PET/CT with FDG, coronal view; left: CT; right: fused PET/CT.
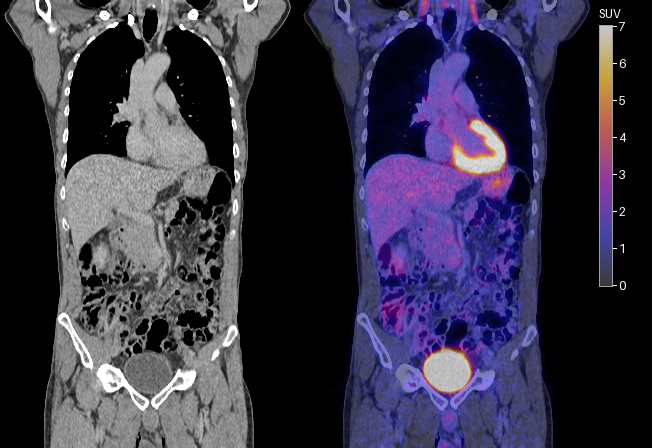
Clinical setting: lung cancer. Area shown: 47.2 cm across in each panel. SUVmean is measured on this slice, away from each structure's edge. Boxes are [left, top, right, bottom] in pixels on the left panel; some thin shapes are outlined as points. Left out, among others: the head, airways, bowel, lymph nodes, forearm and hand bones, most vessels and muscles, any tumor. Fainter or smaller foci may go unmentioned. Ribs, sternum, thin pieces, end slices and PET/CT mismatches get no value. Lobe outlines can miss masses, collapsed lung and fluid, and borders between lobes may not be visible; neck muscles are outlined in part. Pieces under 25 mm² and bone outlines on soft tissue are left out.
The plane lies in the middle of the trunk.
On this slice:
- Bladder: [124, 356, 171, 391]; peak above the display maximum of SUV 7
- Gallbladder: [108, 219, 118, 228]
- Right kidney: [95, 244, 107, 267]
- Liver: [65, 156, 179, 252]; mean SUV 2.3
- Lower lobe of the left lung: [201, 126, 233, 181]; mean SUV 0.4
- Lower lobe of the right lung: [65, 120, 125, 175]; mean SUV 0.4
- Middle lobe of the right lung: [84, 112, 128, 136]; mean SUV 0.5
- Upper lobe of the left lung: [164, 28, 230, 136]; mean SUV 0.4
- Upper lobe of the right lung: [68, 22, 143, 123]; mean SUV 0.4
- Pancreas: [126, 219, 151, 246] and [164, 201, 177, 220]; mean SUV 1.9
- Stomach with its contents: [181, 167, 215, 194]; mean SUV 3.0; in or next to it: peak above the display maximum of SUV 7
- Left lobe of the thyroid: [157, 13, 162, 29]
- Right lobe of the thyroid: [137, 9, 143, 16]
- Heart muscle: outline 171,126 188,127 204,142 207,148 207,158 203,164 194,168 172,168 158,162 155,155 156,146 162,156 175,163 190,165 201,158 202,152 198,142 185,132 172,130 169,128; above the display maximum of SUV 7
- Right atrium: [126, 124, 153, 160]; mean SUV 1.8
- Left ventricle: [156, 127, 201, 164]; mean SUV 3.9
- Aorta: [142, 54, 170, 134]; mean SUV 1.6
- Left external iliac artery: [189, 351, 193, 355]
- Right common iliac artery: [145, 292, 149, 299]
- Right iliac artery: [114, 337, 116, 342]
- Left external iliac or femoral vein: [183, 354, 193, 366]; mean SUV 1.4
- Right iliac vein: [110, 343, 118, 357]
- Portal or splenic vein: outline 124,202 127,202 129,210 143,212 150,216 152,224 147,224 143,220 137,220 132,216 124,215 117,211 118,206 and [164, 210, 166, 213]; mean SUV 1.7
- Pulmonary artery: [153, 82, 175, 110]; mean SUV 1.8
- Right gluteus medius: [57, 341, 62, 363]
- Right gluteus minimus: [62, 328, 75, 366]; mean SUV 0.7
- Left iliopsoas muscle: [194, 332, 226, 402]; mean SUV 0.8
- Right iliopsoas muscle: [75, 326, 110, 365] and [77, 390, 97, 410]; mean SUV 0.8
- Left pubis: outline 178,369 181,373 193,371 193,381 185,389 173,389 170,391 156,410 151,404 152,397 166,387; mean SUV 1.5
- Left iliac bone: [223, 324, 237, 346]; mean SUV 0.9
- Left pelvic bone: [213, 349, 218, 359]
- Right pelvic bone: outline 102,364 108,364 119,369 128,385 146,399 147,404 144,410 138,408 133,402 131,394 126,387 119,387 114,391 106,391 104,389 97,374; mean SUV 1.2
- Right iliac bone: outline 60,313 66,313 69,317 76,335 83,343 91,360 90,368 89,366 84,366 80,352 76,350 70,332 58,320; mean SUV 1.1
- Left clavicle: [188, 9, 197, 20]
- Right clavicle: [100, 11, 108, 20]
- Left humerus: [243, 0, 256, 10]; mean SUV 0.7
- Right humerus: [35, 0, 54, 33]; mean SUV 0.7
- Right ribs: [106, 22, 117, 29] and [87, 37, 94, 44] and [74, 54, 79, 61] and [68, 71, 72, 80] and [65, 88, 69, 95] and [65, 107, 69, 115] and [63, 129, 67, 141] and [61, 156, 66, 168] and [61, 186, 64, 198] and [63, 217, 67, 228]
- Left ribs: [179, 22, 193, 33] and [203, 37, 210, 46] and [218, 56, 224, 65] and [225, 77, 230, 85] and [229, 97, 233, 106] and [231, 120, 235, 128] and [233, 144, 238, 156] and [234, 171, 238, 181] and [233, 199, 236, 213]
On PET there is increased uptake at [123, 347, 172, 393], in or next to the bladder (peak above the display maximum of SUV 7).
A focus of increased uptake lies in the lower neck, left of the midline, at [170, 0, 177, 21]; SUV up to 4.5 here. A focus of increased uptake lies in the lower neck, right of the midline, at [123, 0, 128, 10]; SUV up to 4.0 here.